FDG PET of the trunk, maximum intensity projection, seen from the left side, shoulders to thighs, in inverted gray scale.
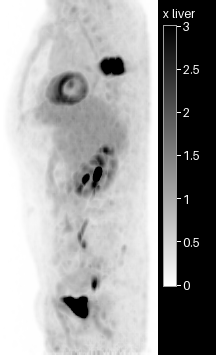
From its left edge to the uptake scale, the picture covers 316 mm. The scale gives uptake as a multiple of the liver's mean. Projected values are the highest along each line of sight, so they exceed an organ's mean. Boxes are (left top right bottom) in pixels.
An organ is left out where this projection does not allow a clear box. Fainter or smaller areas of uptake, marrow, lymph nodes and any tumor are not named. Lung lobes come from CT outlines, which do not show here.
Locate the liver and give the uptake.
At (31 89 128 183); projected value about 1.1 x the liver's mean.
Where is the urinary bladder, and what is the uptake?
At (61 294 89 318); peak above 3 times the liver's mean, the top of the scale.
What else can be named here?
Heart: (33 67 96 115); peak above 3 times the liver's mean, the top of the scale
Kidney region: (67 137 120 200); peak above 3 times the liver's mean, the top of the scale
Increased uptake at the level of the chest covers (98 57 126 77) (peak above 3 times the liver's mean, the top of the scale).
Further areas of uptake project over the abdomen or pelvis at (90 277 97 290); peak above 3 times the liver's mean, the top of the scale.